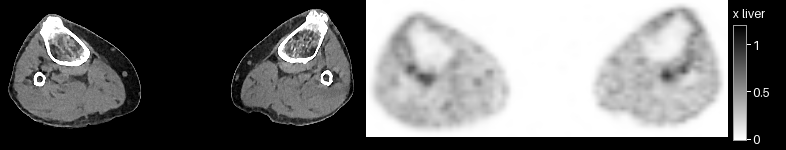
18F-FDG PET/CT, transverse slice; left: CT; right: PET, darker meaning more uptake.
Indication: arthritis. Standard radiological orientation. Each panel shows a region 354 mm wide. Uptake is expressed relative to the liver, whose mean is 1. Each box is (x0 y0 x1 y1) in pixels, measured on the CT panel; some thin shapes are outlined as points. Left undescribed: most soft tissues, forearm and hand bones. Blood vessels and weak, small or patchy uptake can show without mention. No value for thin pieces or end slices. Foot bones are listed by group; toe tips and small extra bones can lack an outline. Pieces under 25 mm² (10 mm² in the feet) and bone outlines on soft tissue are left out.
Lower legs.
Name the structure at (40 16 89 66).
Right tibia, mean uptake 0.1 times the liver's.
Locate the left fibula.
At (321 68 332 84).
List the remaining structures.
Left tibia: (278 12 327 63); mean uptake 0.1 times the liver's
Right fibula: (33 71 45 86)